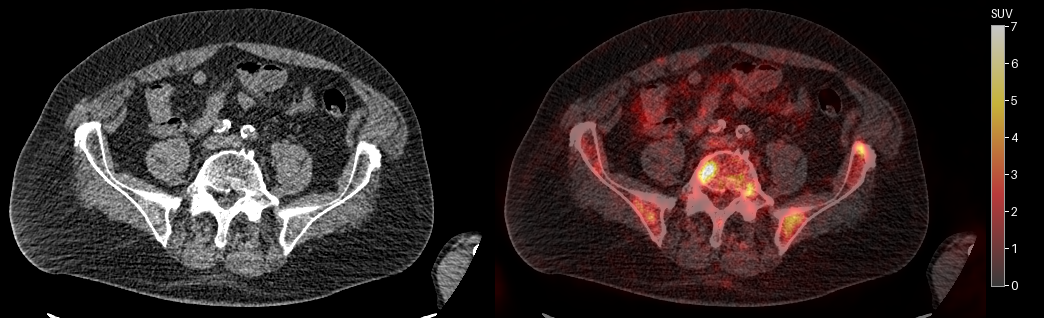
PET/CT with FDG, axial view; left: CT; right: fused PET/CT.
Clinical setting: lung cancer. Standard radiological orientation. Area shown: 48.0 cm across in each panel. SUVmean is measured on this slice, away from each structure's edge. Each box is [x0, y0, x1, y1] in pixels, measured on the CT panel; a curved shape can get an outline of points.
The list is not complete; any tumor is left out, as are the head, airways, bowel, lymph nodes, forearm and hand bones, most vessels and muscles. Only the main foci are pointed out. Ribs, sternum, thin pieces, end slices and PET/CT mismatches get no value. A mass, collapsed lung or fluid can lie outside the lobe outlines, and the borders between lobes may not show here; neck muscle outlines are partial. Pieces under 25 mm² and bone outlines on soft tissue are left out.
Pelvic level.
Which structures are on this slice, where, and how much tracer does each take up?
| Structure | Location | Uptake |
|---|---|---|
| left common iliac artery | [241, 125, 257, 140] | - |
| right common iliac artery | [214, 119, 229, 133] | - |
| left common iliac vein | [221, 134, 243, 147] | - |
| right common iliac vein | [201, 136, 220, 150] | - |
| left deep back muscles | [230, 227, 279, 275] | SUVmean 0.8 |
| right deep back muscles | [174, 216, 214, 266] | SUVmean 0.7 |
| left gluteus medius | outline 374,177 377,181 376,198 365,220 325,237 303,240 315,222 353,199 | SUVmean 0.3 |
| right gluteus medius | outline 75,157 85,161 107,187 117,191 139,211 146,224 145,230 113,218 81,200 73,180 | SUVmean 0.4 |
| left psoas | [270, 142, 309, 190] | SUVmean 0.6 |
| left iliacus | outline 351,153 353,164 350,176 339,193 317,203 298,203 300,197 331,190 | SUVmean 0.7 |
| right psoas | [149, 139, 189, 180] | SUVmean 0.7 |
| right iliacus | [120, 174, 149, 187] | - |
| left ilium | outline 361,140 372,143 381,155 379,166 373,170 367,185 346,202 316,218 292,249 284,254 279,241 284,212 298,207 321,206 338,198 350,182 357,143 | SUVmean 1.7 away from the foci |
| right ilium | outline 92,120 100,123 101,146 111,174 132,189 160,193 168,201 171,232 166,245 156,240 155,233 135,204 107,183 93,168 86,153 75,145 78,126 | SUVmean 1.8 |
| sacrum | [164, 195, 180, 208] | - |
| vertebra | [187, 150, 277, 246] | SUVmean 2.6 away from the focus |
Focal uptake in the spine, at [204, 161, 221, 183]: peak above SUV 7, the top of the scale. Focal uptake in the left ilium, at [362, 146, 368, 154]: peak SUV 5.0 in this picture. There is a focus of increased uptake in the left ilium (peak SUV 4.5 in this picture), at [291, 216, 302, 224].